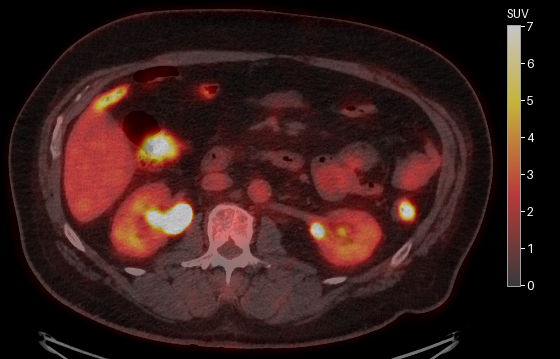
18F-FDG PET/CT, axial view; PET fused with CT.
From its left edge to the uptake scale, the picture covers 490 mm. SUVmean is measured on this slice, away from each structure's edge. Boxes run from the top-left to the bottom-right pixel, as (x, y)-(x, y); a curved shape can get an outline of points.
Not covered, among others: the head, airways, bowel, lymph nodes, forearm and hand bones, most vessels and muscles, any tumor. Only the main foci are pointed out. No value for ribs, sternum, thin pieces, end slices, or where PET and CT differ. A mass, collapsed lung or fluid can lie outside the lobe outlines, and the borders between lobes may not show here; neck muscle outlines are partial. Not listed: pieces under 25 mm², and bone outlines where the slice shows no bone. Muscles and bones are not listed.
The slice passes through the abdomen.
The left kidney is at (317, 209)-(381, 265), SUVmean 2.9. Right kidney, (111, 183)-(169, 256), SUVmean 3.0. The liver is at (64, 103)-(135, 222), SUVmean 2.4. Aorta (247, 180)-(270, 202): SUVmean 2.0. Inferior vena cava, (202, 172)-(230, 190), SUVmean 1.7.
Increased uptake in or close to the left kidney lies at (310, 223)-(325, 238); peak above SUV 7, the top of the scale. On PET there is increased uptake at (129, 235)-(137, 243) and (145, 202)-(192, 234), in or next to the right kidney (brightest of these: peak above SUV 7, the top of the scale).
There is increased uptake outside the named organs at (399, 202)-(414, 219) (peak above SUV 7, the top of the scale). Uptake is also increased at (139, 133)-(175, 161) and (95, 89)-(123, 109) (brightest of these: peak above SUV 7, the top of the scale).